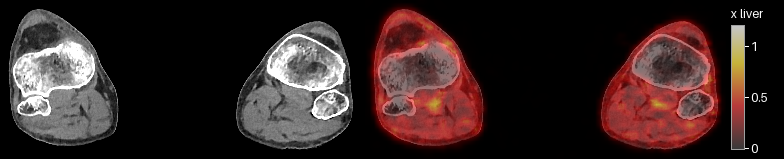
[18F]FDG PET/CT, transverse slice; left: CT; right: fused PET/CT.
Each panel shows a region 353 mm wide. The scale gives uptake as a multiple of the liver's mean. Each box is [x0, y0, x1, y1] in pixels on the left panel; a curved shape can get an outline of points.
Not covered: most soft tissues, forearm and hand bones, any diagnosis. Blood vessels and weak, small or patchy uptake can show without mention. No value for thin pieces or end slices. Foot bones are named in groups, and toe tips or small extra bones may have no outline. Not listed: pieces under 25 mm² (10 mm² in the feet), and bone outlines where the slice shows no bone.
Level of the knees.
| Structure | Location | Uptake |
|---|---|---|
| left fibula | [312, 89, 348, 119] | mean uptake 0.1 times the liver's |
| right fibula | [17, 95, 50, 114] | mean uptake 0.1 times the liver's |
| left tibia | [268, 34, 345, 91] | mean uptake 0.1 times the liver's |
| right tibia | [13, 37, 95, 96] | mean uptake 0.1 times the liver's |